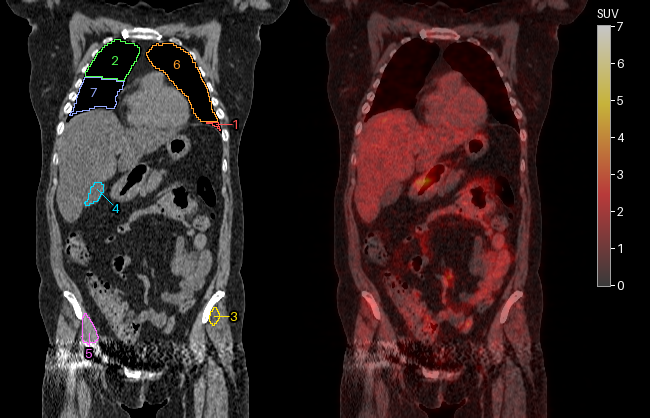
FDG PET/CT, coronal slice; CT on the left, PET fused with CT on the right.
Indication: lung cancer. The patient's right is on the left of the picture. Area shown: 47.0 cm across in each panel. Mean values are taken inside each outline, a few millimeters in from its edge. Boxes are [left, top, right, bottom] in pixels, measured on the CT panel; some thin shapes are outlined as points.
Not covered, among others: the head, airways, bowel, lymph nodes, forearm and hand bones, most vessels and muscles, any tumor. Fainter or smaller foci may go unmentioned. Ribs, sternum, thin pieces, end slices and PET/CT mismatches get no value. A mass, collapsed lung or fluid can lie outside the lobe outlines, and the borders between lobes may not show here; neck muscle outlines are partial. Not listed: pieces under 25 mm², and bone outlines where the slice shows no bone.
The plane lies in the front part of the trunk.
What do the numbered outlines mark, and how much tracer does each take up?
1: left lower lobe
2: right upper lobe, SUVmean about 0.4
3: left gluteus minimus, SUVmean about 1.0
4: gallbladder, SUVmean about 1.1
5: right iliopsoas, SUVmean about 1.2
6: left upper lobe, SUVmean about 0.5
7: right middle lobe, SUVmean about 0.5
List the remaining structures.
Liver: [56, 109, 175, 222]; SUVmean about 1.9
Pancreas: [138, 169, 166, 196]; SUVmean about 0.9
Stomach: [115, 165, 148, 200] and [167, 135, 190, 158]; SUVmean about 1.7; in or next to it: peak SUV 4.2 in this picture
Myocardium: [152, 86, 189, 128]; SUVmean about 1.6
Left ventricle: [160, 92, 183, 123]; SUVmean about 1.4
Right ventricle: [126, 73, 162, 128]; SUVmean about 1.4
Left external iliac or femoral artery: [181, 345, 190, 365]
Right external iliac or femoral artery: [101, 336, 105, 344]
Portal and splenic vein: [116, 148, 122, 153]
Pulmonary artery: [155, 71, 161, 74]
Left gluteus medius: [218, 307, 225, 333]
Right gluteus minimus: [67, 306, 72, 316]
Left iliopsoas: [188, 304, 206, 363]; SUVmean about 1.2
Left ilium: outline 217,291 223,291 223,295 212,304 209,309 208,318 203,323 202,321 207,304 214,292; SUVmean about 1.8
Left pubic bone near the pubic tubercle: [149, 373, 154, 376]
Right ilium: outline 64,291 72,292 75,296 75,301 80,309 81,318 77,318 73,306 63,293; SUVmean about 2.1
Right pubic bone near the pubic tubercle: [124, 367, 140, 378]
Sternum: [127, 28, 159, 38]
Right ribs: [102, 37, 111, 42] and [91, 51, 97, 57] and [82, 64, 87, 72] and [76, 79, 81, 87] and [69, 92, 75, 100] and [64, 103, 70, 111] and [57, 122, 62, 134] and [53, 154, 56, 162]
Left ribs: [171, 39, 180, 44] and [190, 52, 195, 59] and [199, 67, 204, 76] and [207, 82, 211, 91] and [212, 97, 217, 104] and [216, 109, 223, 117] and [222, 129, 227, 140] and [223, 159, 225, 170]